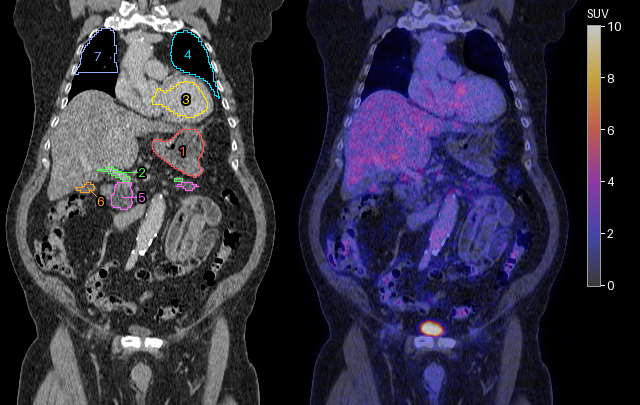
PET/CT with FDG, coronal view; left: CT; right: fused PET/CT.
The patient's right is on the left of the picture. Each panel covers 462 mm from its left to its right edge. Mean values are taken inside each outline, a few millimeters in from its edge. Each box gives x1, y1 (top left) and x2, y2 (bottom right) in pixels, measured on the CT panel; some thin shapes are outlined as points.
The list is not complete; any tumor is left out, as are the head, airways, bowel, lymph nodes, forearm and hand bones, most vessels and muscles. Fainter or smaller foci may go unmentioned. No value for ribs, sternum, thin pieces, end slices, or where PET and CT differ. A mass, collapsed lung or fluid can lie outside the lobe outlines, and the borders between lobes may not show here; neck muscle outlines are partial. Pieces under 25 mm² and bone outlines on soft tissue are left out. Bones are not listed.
The plane lies in the middle of the trunk.
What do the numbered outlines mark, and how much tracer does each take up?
1: stomach with its contents, mean SUV 1.1
2: portal or splenic vein, mean SUV 2.7
3: left ventricle, mean SUV 2.4
4: upper lobe of the left lung, mean SUV 0.5
5: pancreas, mean SUV 1.8
6: gallbladder, mean SUV 2.1
7: upper lobe of the right lung, mean SUV 0.7
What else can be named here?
Bladder: x1=129 y1=324 x2=149 y2=335; peak above the display maximum of SUV 10
Liver: x1=47 y1=90 x2=174 y2=200; mean SUV 2.9
Middle lobe of the right lung: x1=68 y1=73 x2=116 y2=98; mean SUV 0.8
Heart muscle: outline 177,75 192,75 196,77 203,82 210,92 210,96 213,99 213,110 198,123 167,121 163,117 156,115 152,108 152,105 161,105 173,114 184,116 185,118 194,118 207,110 208,101 199,86 193,81 179,81 165,91 159,87 161,82; mean SUV 2.3
Right atrium: x1=114 y1=79 x2=149 y2=113; mean SUV 2.5
Aorta: x1=123 y1=41 x2=152 y2=95 and x1=136 y1=193 x2=165 y2=250; mean SUV 2.4
Left common iliac artery: x1=141 y1=251 x2=143 y2=254
Right common iliac artery: x1=125 y1=249 x2=137 y2=269
Right femoral artery: x1=87 y1=330 x2=90 y2=336
Pulmonary artery: x1=143 y1=60 x2=165 y2=78; mean SUV 1.9